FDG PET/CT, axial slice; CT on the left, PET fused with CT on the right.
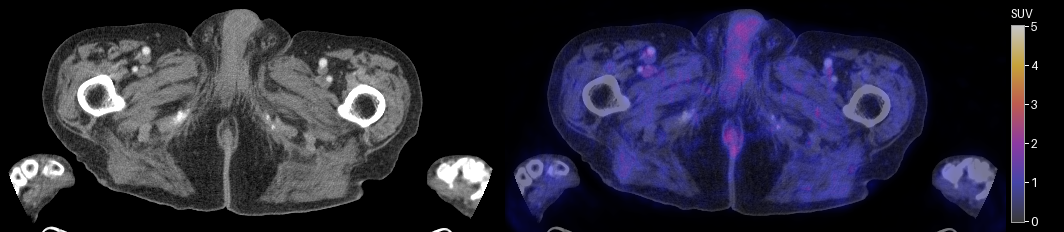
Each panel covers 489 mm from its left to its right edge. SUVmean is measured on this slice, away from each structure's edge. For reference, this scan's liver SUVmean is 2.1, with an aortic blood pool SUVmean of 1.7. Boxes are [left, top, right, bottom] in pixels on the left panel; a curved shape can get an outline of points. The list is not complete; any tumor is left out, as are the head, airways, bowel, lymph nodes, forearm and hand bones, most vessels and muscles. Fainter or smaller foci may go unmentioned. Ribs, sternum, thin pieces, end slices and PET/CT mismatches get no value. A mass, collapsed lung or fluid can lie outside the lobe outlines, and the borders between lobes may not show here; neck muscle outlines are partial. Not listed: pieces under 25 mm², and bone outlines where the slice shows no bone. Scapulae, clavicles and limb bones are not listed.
Level of the upper thighs, below the pelvic bones.
[{"structure": "left gluteus maximus", "location": "[269, 140, 362, 199]", "uptake": "mean SUV 0.8"}, {"structure": "right gluteus maximus", "location": "[97, 132, 190, 193]", "uptake": "mean SUV 0.7"}, {"structure": "right pelvic bone", "location": "[175, 111, 185, 121]"}]